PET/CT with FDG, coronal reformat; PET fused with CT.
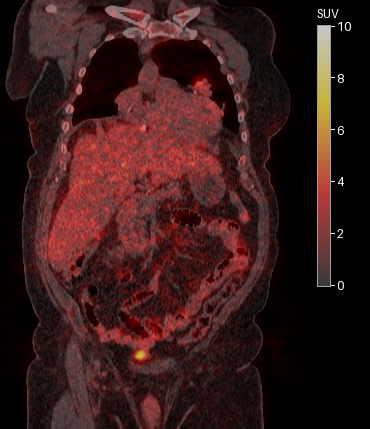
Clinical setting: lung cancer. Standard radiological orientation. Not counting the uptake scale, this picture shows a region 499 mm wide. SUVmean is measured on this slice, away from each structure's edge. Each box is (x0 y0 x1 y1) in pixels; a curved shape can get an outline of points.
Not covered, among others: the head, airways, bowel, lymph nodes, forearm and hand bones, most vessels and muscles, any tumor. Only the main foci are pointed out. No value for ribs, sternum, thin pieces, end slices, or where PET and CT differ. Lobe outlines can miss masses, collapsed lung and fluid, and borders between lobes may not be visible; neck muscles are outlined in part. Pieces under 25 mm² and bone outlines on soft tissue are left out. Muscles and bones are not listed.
The plane lies in the front part of the trunk.
[{"structure": "urinary bladder", "location": "(136 352 148 359)"}, {"structure": "gallbladder", "location": "(115 195 123 203)"}, {"structure": "right kidney", "location": "(110 247 121 258)"}, {"structure": "liver", "location": "(48 126 208 271)", "uptake": "SUVmean 2.7"}, {"structure": "right lower lobe", "location": "(74 103 115 119)", "uptake": "SUVmean 0.3"}, {"structure": "right middle lobe", "location": "outline 115,88 121,91 114,97 112,104 109,102 96,102 95,104 87,104 75,111 74,103 77,97 90,99 101,92 114,90 and (73 116 82 123)", "uptake": "SUVmean 0.7"}, {"structure": "left upper lobe", "location": "outline 168,41 182,41 183,43 196,41 206,47 217,60 218,72 225,77 234,101 236,130 229,128 223,121 226,111 225,101 222,100 219,106 218,101 213,98 213,90 211,88 214,87 214,81 212,76 209,76 204,70 199,74 194,74 191,81 188,78 186,83 182,83 170,76 163,76 159,72 162,66 159,61 155,63 154,58 156,56 152,52", "uptake": "SUVmean 0.5"}, {"structure": "right upper lobe", "location": "(80 39 140 98)", "uptake": "SUVmean 0.6"}, {"structure": "pancreas", "location": "outline 174,182 178,184 180,196 176,199 159,199 156,202 156,205 144,219 143,228 145,233 143,235 140,233 140,229 136,226 132,216 136,204 143,198 143,195 154,193 158,189", "uptake": "SUVmean 1.5"}, {"structure": "stomach", "location": "(188 157 225 205)", "uptake": "SUVmean 1.5; in or next to it: peak SUV 4.3 in this picture"}, {"structure": "myocardium", "location": "(174 94 220 138)", "uptake": "SUVmean 1.9"}, {"structure": "right atrium", "location": "(115 86 143 123)", "uptake": "SUVmean 1.8"}, {"structure": "left ventricle", "location": "(188 101 215 132)", "uptake": "SUVmean 2.0"}, {"structure": "right ventricle", "location": "(143 82 193 140)", "uptake": "SUVmean 2.0"}, {"structure": "aorta", "location": "(139 64 156 91)", "uptake": "SUVmean 1.4"}, {"structure": "portal and splenic vein", "location": "(140 172 143 177)"}, {"structure": "pulmonary artery", "location": "(159 77 173 83)"}]
A focus of increased uptake lies in the chest, left of the midline, at (194 81 203 85); peak SUV 4.5 in this picture.